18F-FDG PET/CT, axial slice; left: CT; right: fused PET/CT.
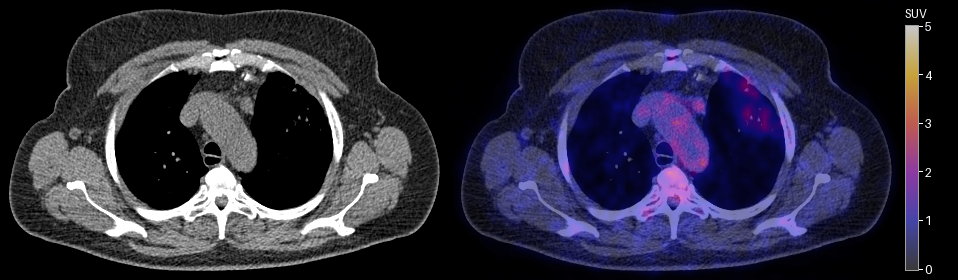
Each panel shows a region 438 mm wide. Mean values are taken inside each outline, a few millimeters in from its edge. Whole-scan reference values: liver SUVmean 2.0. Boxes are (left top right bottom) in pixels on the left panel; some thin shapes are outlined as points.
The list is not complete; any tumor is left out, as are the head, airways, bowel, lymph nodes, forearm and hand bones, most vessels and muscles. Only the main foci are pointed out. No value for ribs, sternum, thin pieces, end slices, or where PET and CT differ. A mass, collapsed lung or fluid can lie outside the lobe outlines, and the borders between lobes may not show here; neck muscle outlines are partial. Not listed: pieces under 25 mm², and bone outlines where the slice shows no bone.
The slice passes through the chest.
[{"structure": "left upper lobe", "location": "(239 73 332 209)", "uptake": "SUVmean 0.5, well below the liver"}, {"structure": "right upper lobe", "location": "(116 73 208 209)", "uptake": "SUVmean 0.5, well below the liver"}, {"structure": "aorta", "location": "(207 102 255 170)", "uptake": "SUVmean 1.5, below the liver"}, {"structure": "left deep back muscles", "location": "(229 214 261 239)", "uptake": "SUVmean 0.8"}, {"structure": "right deep back muscles", "location": "(182 216 217 241)", "uptake": "SUVmean 0.9"}, {"structure": "left scapula", "location": "outline 367,173 376,175 377,180 364,187 343,216 344,224 352,228 352,232 340,234 329,226 302,231 313,220 335,215 353,201", "uptake": "SUVmean 1.1"}, {"structure": "right scapula", "location": "outline 77,180 83,183 94,203 119,218 138,224 145,235 136,231 108,234 107,231 114,225 113,219 94,206 80,189 67,187 69,182"}, {"structure": "sternum", "location": "(207 49 235 71)"}, {"structure": "vertebrae (parts of two levels)", "location": "(207 167 235 187) and outline 210,190 232,191 235,201 251,208 255,215 250,218 237,210 229,210 218,215 205,212 192,219 185,218 193,207 207,201 and (218 214 226 238)", "uptake": "SUVmean 1.4"}, {"structure": "right ribs", "location": "(153 68 167 79) and (105 119 118 183) and outline 202,186 206,190 204,198 183,214 153,219 147,218 138,210 174,210 191,200"}, {"structure": "left ribs", "location": "outline 322,94 334,108 340,125 341,152 338,161 333,153 332,127 and outline 238,185 247,197 276,211 294,210 316,197 321,198 301,215 273,218 261,216 238,199"}]